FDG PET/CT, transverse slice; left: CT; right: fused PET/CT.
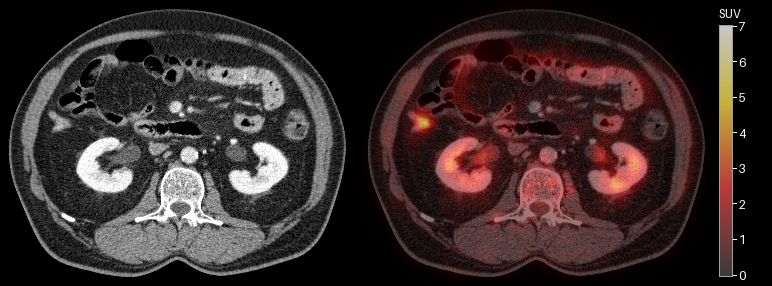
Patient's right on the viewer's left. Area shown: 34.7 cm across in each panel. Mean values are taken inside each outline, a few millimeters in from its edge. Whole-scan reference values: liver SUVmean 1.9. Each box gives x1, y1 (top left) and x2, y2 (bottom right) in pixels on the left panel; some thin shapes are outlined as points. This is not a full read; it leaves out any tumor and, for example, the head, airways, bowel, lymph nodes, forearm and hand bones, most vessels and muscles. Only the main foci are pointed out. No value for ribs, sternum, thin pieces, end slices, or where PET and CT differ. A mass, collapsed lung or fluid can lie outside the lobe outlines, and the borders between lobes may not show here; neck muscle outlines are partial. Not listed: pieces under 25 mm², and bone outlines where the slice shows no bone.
Abdomen.
| Structure | Location | Uptake |
|---|---|---|
| left kidney | x1=229 y1=143 x2=288 y2=194 | SUVmean about 2.5, above the liver |
| right kidney | x1=76 y1=138 x2=131 y2=192 | SUVmean about 2.4, above the liver |
| aorta | x1=181 y1=147 x2=197 y2=163 | SUVmean about 1.4, below the liver |
| inferior vena cava | x1=149 y1=143 x2=166 y2=154 | - |
| left deep back muscles | x1=184 y1=223 x2=259 y2=260 | SUVmean about 0.6 |
| right deep back muscles | x1=98 y1=223 x2=174 y2=259 | SUVmean about 0.6 |
| left psoas | x1=206 y1=173 x2=220 y2=211 | - |
| right psoas | x1=141 y1=178 x2=155 y2=208 | - |
| vertebra | outline 175,167 197,173 203,184 200,209 222,223 196,222 193,225 193,221 186,217 192,206 183,200 169,204 174,214 163,222 154,217 136,222 135,218 145,217 159,208 161,181 | SUVmean about 1.6 |
| right rib | x1=62 y1=214 x2=74 y2=220 | - |
There is also increased uptake at x1=61 y1=119 x2=68 y2=125 (peak SUV 4.9 in this picture), outside the named organs.